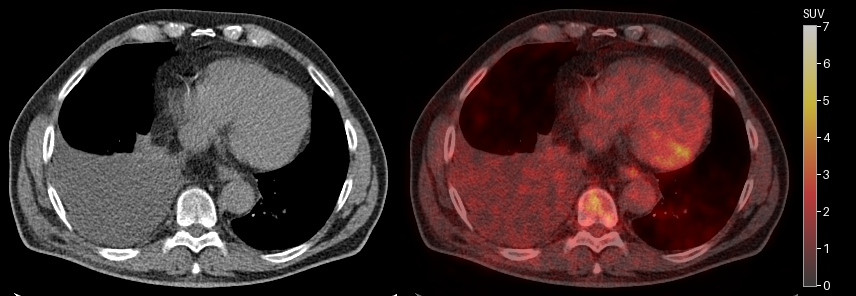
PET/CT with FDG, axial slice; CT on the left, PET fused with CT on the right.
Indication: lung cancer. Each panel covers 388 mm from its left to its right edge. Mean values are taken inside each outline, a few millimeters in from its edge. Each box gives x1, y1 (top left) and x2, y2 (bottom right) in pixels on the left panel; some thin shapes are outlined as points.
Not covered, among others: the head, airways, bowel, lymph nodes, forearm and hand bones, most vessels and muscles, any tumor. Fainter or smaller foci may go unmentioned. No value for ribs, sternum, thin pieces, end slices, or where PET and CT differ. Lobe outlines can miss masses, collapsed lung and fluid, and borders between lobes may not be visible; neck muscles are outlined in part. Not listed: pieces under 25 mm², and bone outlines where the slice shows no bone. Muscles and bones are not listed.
The slice passes through the chest.
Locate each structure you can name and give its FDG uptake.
Anatomy and uptake:
- Upper lobe of the left lung: x1=308 y1=87 x2=345 y2=147; mean SUV 0.2
- Heart muscle: outline 283,82 304,91 310,102 310,123 298,149 287,161 278,166 257,166 249,161 248,154 265,156 285,147 302,120 302,101 295,93 277,93 236,133 232,132 232,119 265,88; mean SUV 2.2
- Left atrium: x1=232 y1=139 x2=247 y2=155
- Right atrium: x1=169 y1=82 x2=228 y2=146; mean SUV 1.5
- Left ventricle: x1=235 y1=93 x2=302 y2=155; mean SUV 1.9
- Right ventricle: x1=208 y1=62 x2=284 y2=118; mean SUV 1.4
- Aorta: x1=220 y1=179 x2=254 y2=214; mean SUV 1.7
- IVC: x1=179 y1=130 x2=207 y2=150